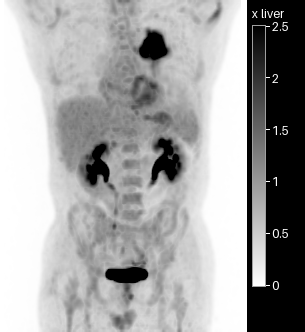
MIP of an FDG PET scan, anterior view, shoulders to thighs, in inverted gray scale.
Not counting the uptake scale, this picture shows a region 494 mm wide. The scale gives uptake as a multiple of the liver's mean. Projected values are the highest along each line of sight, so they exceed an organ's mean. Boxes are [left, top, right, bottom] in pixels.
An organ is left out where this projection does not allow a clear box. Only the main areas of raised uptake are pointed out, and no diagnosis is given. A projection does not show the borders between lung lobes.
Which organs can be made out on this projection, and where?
[{"structure": "heart", "location": "[95, 64, 165, 111]", "uptake": "peak uptake 2.0 times the liver's mean"}, {"structure": "left kidney", "location": "[147, 136, 186, 190]", "uptake": "peak over 2.5 x liver, where the scale ends"}, {"structure": "right kidney", "location": "[73, 139, 113, 195]", "uptake": "peak over 2.5 x liver, where the scale ends"}, {"structure": "urinary bladder", "location": "[103, 266, 148, 285]", "uptake": "peak over 2.5 x liver, where the scale ends"}]
An area of increased uptake lies over the aorta, covering [138, 29, 169, 67]; peak over 2.5 x liver, where the scale ends. Focal uptake in the left arm or shoulder, at [211, 9, 219, 17]: peak uptake 1.7 times the liver's mean. There is a focus of increased uptake in the chest, left of the midline (peak uptake 1.7 times the liver's mean), at [136, 46, 138, 55].